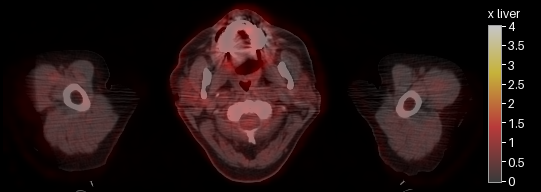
18F-FDG PET/CT, transverse slice; PET fused with CT.
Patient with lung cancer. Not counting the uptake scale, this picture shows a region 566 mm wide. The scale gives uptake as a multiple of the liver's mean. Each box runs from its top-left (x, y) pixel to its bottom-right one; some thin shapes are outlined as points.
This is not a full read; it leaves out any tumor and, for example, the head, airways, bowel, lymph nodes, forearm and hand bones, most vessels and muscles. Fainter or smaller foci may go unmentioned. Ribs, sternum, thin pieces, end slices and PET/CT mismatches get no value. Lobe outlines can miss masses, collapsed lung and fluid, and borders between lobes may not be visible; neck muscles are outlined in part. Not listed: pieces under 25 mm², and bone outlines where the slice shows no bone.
Level of the upper cervical spine.
Anatomy and uptake:
- Left humerus: (396, 91) to (421, 116); mean uptake 0.4 times the liver's
- Right humerus: (63, 84) to (89, 110); mean uptake 0.3 times the liver's
- Cervical vertebrae (parts of two levels): (235, 101) to (264, 118) and (261, 102) to (270, 117) and (227, 103) to (238, 119) and (247, 130) to (254, 143)